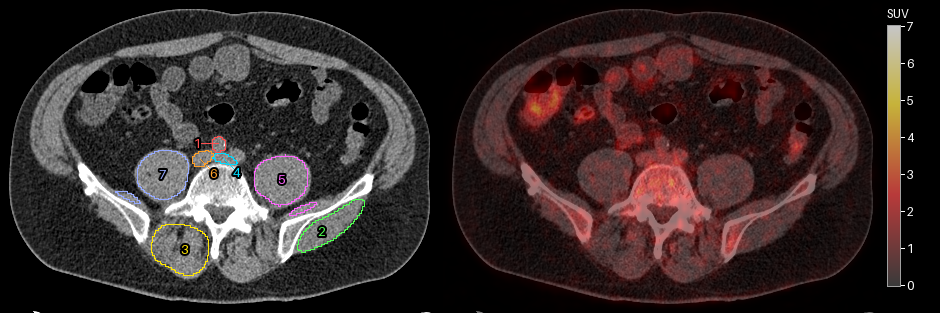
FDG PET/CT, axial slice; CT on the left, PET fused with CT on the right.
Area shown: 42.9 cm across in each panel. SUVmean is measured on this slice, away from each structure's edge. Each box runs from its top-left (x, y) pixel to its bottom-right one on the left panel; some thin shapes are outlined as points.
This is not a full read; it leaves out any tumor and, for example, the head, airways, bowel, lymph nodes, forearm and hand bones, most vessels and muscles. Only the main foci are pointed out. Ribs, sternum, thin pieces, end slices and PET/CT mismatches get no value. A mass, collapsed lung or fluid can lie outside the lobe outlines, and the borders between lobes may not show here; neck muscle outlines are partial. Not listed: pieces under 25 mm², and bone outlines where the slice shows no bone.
Level of the iliac crests.
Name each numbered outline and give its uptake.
1: right common iliac artery
2: left gluteus medius, SUVmean 0.6
3: right deep back muscles, SUVmean 0.7
4: left common iliac vein
5: left psoas and iliacus, SUVmean 0.7
6: right common iliac vein, SUVmean 1.6
7: right psoas and iliacus, SUVmean 0.7
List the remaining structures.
Left common iliac artery: (231, 148) to (247, 161)
Left deep back muscles: (223, 236) to (273, 280); SUVmean 0.7
Right gluteus medius: (88, 196) to (130, 235); SUVmean 0.7
Left ilium: outline (366, 173) (373, 174) (371, 189) (333, 212) (309, 221) (300, 230) (290, 256) (281, 261) (278, 255) (281, 224) (328, 207) (341, 199); SUVmean 1.5
Right ilium: outline (78, 162) (85, 165) (106, 190) (147, 214) (147, 238) (143, 243) (138, 243) (128, 219) (108, 199) (84, 190) (88, 185) (78, 175); SUVmean 1.4
Vertebra: outline (218, 164) (236, 167) (244, 177) (254, 203) (267, 212) (265, 218) (259, 219) (241, 215) (240, 219) (250, 230) (229, 229) (217, 245) (217, 255) (212, 256) (214, 237) (206, 219) (195, 219) (185, 213) (171, 215) (166, 210) (185, 198) (192, 180) (203, 168); SUVmean 2.1